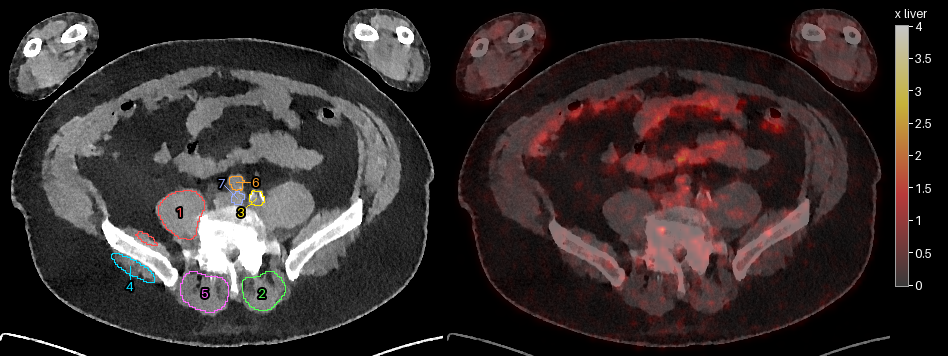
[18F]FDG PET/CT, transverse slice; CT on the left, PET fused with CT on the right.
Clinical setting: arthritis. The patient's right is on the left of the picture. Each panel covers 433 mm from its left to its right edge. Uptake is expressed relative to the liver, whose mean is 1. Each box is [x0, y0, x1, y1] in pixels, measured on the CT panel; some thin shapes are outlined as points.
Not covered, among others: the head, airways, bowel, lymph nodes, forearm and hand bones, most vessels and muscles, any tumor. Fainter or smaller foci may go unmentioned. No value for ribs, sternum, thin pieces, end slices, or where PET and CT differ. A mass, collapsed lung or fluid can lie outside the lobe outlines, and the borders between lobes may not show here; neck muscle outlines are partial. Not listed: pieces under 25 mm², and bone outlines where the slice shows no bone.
Lower abdomen, at the iliac crests.
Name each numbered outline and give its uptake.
1: right psoas and iliacus, mean uptake 0.2 times the liver's
2: left deep back muscles, mean uptake 0.3 times the liver's
3: left common iliac artery
4: right gluteus medius, mean uptake 0.2 times the liver's
5: right deep back muscles, mean uptake 0.3 times the liver's
6: right common iliac artery
7: left common iliac vein
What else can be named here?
Right common iliac vein: [214, 193, 230, 205]
Left gluteus medius: [303, 234, 356, 275]; mean uptake 0.2 times the liver's
Left psoas: [262, 183, 310, 229]; mean uptake 0.3 times the liver's
Left iliacus: [297, 211, 333, 238]
Left ilium: outline 355,199 362,200 362,221 315,250 291,281 285,270 289,251 341,216; mean uptake 0.4 times the liver's
Right ilium: outline 106,217 137,242 167,257 177,271 174,286 166,286 147,264 109,244 101,229 101,222; mean uptake 0.4 times the liver's
Vertebrae (parts of two levels): outline 205,214 208,220 234,219 237,222 247,219 256,231 255,242 264,242 265,245 279,243 279,253 262,254 256,272 248,256 238,258 244,247 217,248 229,263 233,263 237,292 231,290 231,271 224,259 215,259 208,270 202,269 197,259 185,256 186,250 197,250 202,245 198,231 200,217 and [242, 259, 251, 269] and [211, 260, 225, 270]; mean uptake 0.5 times the liver's